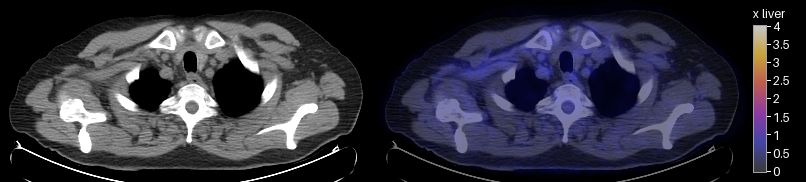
[18F]FDG PET/CT, transverse slice; left: CT; right: fused PET/CT.
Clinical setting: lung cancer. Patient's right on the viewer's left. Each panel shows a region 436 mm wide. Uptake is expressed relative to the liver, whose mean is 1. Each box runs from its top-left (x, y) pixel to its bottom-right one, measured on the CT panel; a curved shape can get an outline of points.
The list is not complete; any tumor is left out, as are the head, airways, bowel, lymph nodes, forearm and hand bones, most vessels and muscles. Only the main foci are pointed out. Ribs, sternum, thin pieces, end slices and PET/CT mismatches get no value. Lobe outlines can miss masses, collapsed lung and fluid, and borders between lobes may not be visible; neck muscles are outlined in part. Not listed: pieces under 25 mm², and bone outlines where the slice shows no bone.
Level of the thoracic inlet.
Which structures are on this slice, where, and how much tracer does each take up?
Anatomy and uptake:
Left upper lobe: (214, 60) to (262, 116); mean uptake 0.2 times the liver's
Right upper lobe: (129, 69) to (169, 109)
Left thyroid lobe: (189, 45) to (206, 69)
Right thyroid lobe: (173, 46) to (188, 63)
Left deep back muscles: (195, 118) to (220, 142); mean uptake 0.4 times the liver's
Right deep back muscles: (159, 115) to (185, 141); mean uptake 0.4 times the liver's
Left clavicle: (204, 31) to (225, 48); mean uptake 0.5 times the liver's
Right clavicle: (147, 31) to (175, 49); mean uptake 0.5 times the liver's
Right humerus: (60, 96) to (74, 108)
Left scapula: outline (307, 103) (315, 104) (316, 109) (300, 119) (294, 134) (293, 148) (287, 146) (287, 136) (282, 129) (263, 131) (287, 122) (300, 106); mean uptake 0.3 times the liver's
Right scapula: outline (75, 99) (80, 100) (87, 111) (105, 115) (104, 120) (87, 127) (90, 140) (88, 151) (81, 149) (78, 140) (80, 123) (66, 121) (60, 114) (60, 109) (67, 108); mean uptake 0.4 times the liver's
Sternum: (198, 29) to (205, 39) and (176, 31) to (180, 37)
Vertebrae (parts of two levels): (178, 84) to (205, 97) and outline (182, 98) (201, 98) (216, 113) (201, 118) (192, 126) (190, 141) (187, 141) (188, 127) (182, 117) (176, 113) (164, 112)
Right ribs: (127, 69) to (138, 82) and (119, 95) to (137, 110) and (161, 98) to (176, 106)
Left ribs: (237, 51) to (257, 73) and (261, 80) to (275, 103) and (207, 96) to (216, 106)